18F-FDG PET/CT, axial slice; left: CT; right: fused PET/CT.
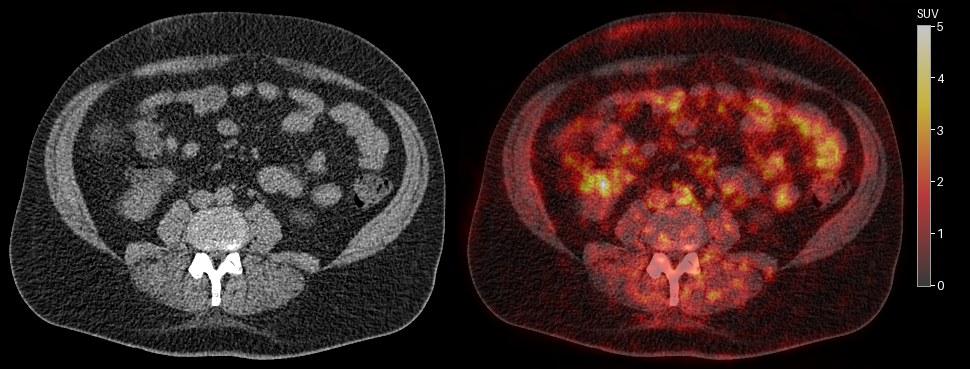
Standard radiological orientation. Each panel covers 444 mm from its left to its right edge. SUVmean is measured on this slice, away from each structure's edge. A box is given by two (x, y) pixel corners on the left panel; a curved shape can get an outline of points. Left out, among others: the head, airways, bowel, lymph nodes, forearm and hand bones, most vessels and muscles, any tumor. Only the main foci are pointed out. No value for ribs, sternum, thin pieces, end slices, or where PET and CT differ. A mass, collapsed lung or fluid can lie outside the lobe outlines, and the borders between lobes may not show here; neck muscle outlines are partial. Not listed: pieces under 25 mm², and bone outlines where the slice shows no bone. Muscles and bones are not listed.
Abdomen.
Anatomy and uptake:
Right kidney: (122, 185)-(160, 220)
Aorta: (215, 187)-(232, 203); SUVmean 2.5
Inferior vena cava: (192, 190)-(212, 206); SUVmean 2.0
Increased uptake in or close to the right kidney lies at (141, 178)-(148, 191); peak above SUV 5, the top of the scale.